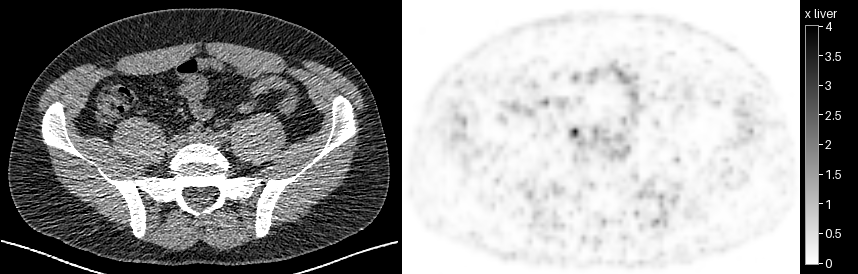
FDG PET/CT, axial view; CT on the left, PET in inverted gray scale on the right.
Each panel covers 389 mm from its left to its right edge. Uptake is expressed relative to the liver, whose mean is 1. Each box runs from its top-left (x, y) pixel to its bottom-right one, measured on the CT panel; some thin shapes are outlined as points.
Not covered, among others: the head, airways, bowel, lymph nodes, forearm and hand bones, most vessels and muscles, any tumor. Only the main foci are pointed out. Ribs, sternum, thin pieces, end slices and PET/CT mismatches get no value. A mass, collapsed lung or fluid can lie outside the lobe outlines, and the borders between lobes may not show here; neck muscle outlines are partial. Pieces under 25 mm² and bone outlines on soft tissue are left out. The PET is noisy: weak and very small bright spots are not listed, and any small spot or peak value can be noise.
The slice passes through the pelvis.
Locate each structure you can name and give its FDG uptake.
Left iliac artery at (218, 130) to (227, 140). Right iliac artery: (188, 122) to (201, 134). The left iliac vein is at (188, 128) to (221, 146), mean uptake 0.8 times the liver's. Right iliac vein at (165, 135) to (184, 154). Left deep back muscles, (205, 209) to (251, 246), mean uptake 0.3 times the liver's. Right deep back muscles (150, 209) to (195, 246): mean uptake 0.2 times the liver's. The left gluteus medius is at (275, 139) to (354, 221), mean uptake 0.2 times the liver's. Right gluteus medius (50, 148) to (127, 220): mean uptake 0.2 times the liver's. Left iliopsoas, (228, 113) to (331, 175), mean uptake 0.1 times the liver's. Right iliopsoas (70, 118) to (163, 177): mean uptake 0.2 times the liver's. Left ilium, outline (339, 95) (351, 104) (354, 135) (284, 187) (272, 209) (269, 229) (258, 237) (256, 210) (265, 185) (270, 179) (295, 175) (318, 155) (329, 140) (333, 99), mean uptake 0.6 times the liver's. Right ilium, outline (55, 102) (63, 104) (64, 127) (70, 141) (113, 178) (134, 182) (144, 210) (141, 237) (136, 237) (133, 232) (127, 201) (115, 185) (105, 180) (92, 164) (45, 141) (42, 119), mean uptake 0.6 times the liver's. The sacrum is at (136, 173) to (261, 215), mean uptake 0.4 times the liver's. The vertebra is at (170, 144) to (227, 169), mean uptake 0.6 times the liver's.